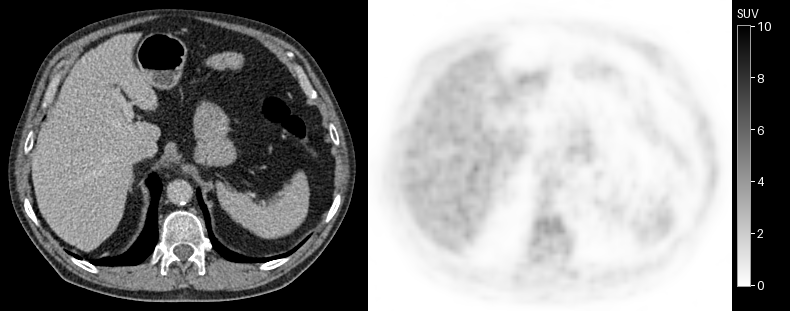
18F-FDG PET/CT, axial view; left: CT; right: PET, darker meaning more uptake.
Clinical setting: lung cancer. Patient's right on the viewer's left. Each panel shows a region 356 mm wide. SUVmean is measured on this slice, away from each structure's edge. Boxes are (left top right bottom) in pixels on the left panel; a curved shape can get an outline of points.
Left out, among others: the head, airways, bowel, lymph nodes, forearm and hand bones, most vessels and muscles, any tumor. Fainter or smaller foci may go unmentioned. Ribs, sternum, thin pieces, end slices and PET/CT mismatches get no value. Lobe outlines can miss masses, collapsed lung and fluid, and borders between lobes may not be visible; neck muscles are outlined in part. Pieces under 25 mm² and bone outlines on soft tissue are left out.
Level of the lung bases and upper abdomen.
| Structure | Location | Uptake |
|---|---|---|
| liver | (32 32 161 251) | SUVmean about 2.2 |
| left lower lobe | outline 197,193 207,210 208,228 216,242 229,252 254,260 251,262 229,260 215,249 209,237 205,213 | - |
| right lower lobe | outline 154,173 161,191 156,201 158,235 153,249 138,263 98,265 95,263 98,259 118,258 139,240 148,223 152,202 148,181 | - |
| spleen | (215 172 308 238) | SUVmean about 1.1, below the liver |
| stomach | (135 33 187 89) and (194 101 234 165) | SUVmean about 1.0, below the liver |
| aorta | (166 179 191 203) | SUVmean about 1.6, below the liver |
| inferior vena cava | (131 144 156 162) | SUVmean about 2.1, similar to the liver |
| portal and splenic vein | (112 87 133 120) | - |
| left deep back muscles | (191 264 258 289) | SUVmean about 0.8 |
| right deep back muscles | (111 267 178 289) | SUVmean about 0.9 |
| vertebra | (160 210 205 274) | SUVmean about 2.7 |
| right ribs | (25 130 33 151) and (25 198 36 222) and (154 246 161 259) and (71 258 96 272) | - |
| left ribs | (329 124 338 143) and (326 195 339 220) and (260 258 288 268) | - |